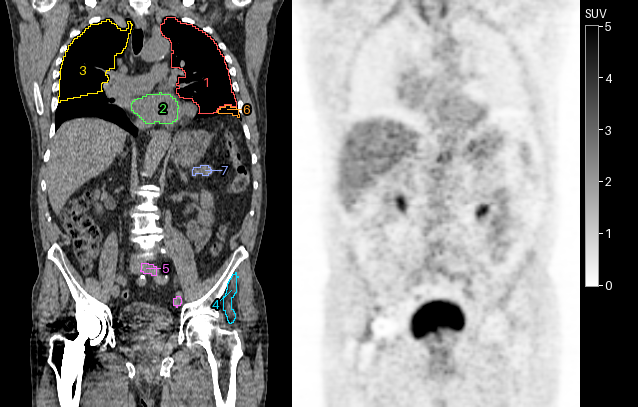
[18F]FDG PET/CT, coronal slice; CT on the left, PET in inverted gray scale on the right.
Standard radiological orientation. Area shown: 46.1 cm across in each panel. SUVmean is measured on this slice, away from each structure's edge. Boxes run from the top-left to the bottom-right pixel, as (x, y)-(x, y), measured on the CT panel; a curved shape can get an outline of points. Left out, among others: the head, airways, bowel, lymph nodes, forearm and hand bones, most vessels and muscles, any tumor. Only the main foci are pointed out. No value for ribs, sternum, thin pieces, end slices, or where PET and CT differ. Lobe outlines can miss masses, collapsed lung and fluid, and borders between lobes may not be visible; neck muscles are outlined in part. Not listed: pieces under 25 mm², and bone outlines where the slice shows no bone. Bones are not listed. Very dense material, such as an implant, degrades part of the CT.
The plane lies in the middle of the trunk.
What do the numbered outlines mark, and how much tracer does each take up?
1: left upper lobe, SUVmean 0.5, well below the liver
2: left atrium, SUVmean 1.6, below the liver
3: right upper lobe, SUVmean 0.5, well below the liver
4: left gluteus minimus, SUVmean 0.7
5: left iliac or femoral vein, SUVmean 1.8, below the liver
6: left lower lobe
7: pancreas, SUVmean 1.1, below the liver
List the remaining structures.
Right adrenal gland: (118, 148)-(125, 158)
Urinary bladder: (125, 311)-(170, 346); peak above SUV 5, the top of the scale
Left kidney: (198, 191)-(212, 224)
Right kidney: (94, 189)-(98, 196) and (96, 204)-(100, 211)
Liver: (46, 118)-(126, 213); SUVmean 2.2
Right lower lobe: outline (65, 107) (97, 107) (98, 109) (101, 107) (103, 109) (114, 107) (116, 117) (118, 117) (117, 109) (122, 111) (128, 123) (136, 132) (133, 134) (127, 128) (121, 127) (115, 121) (105, 117) (101, 112) (100, 115) (77, 112) (76, 117) (65, 119) (56, 128) (56, 109) (64, 109); SUVmean 0.4, well below the liver
Right middle lobe: (57, 92)-(114, 108); SUVmean 0.5, well below the liver
Stomach: (171, 129)-(210, 166); SUVmean 1.9, similar to the liver
Myocardium: (178, 101)-(195, 125); SUVmean 1.9, similar to the liver
Left ventricle: (178, 107)-(181, 117)
Aorta: (143, 131)-(170, 173) and (141, 38)-(169, 61); SUVmean 1.9, similar to the liver
Left iliac artery: (155, 276)-(167, 282) and (176, 291)-(181, 295)
Right iliac artery: (136, 274)-(145, 284) and (115, 274)-(125, 284)
Right common iliac vein: (129, 261)-(140, 271); SUVmean 2.0, similar to the liver
Right iliac vein: (110, 285)-(118, 297); SUVmean 1.3, below the liver
Inferior vena cava: (135, 124)-(145, 130)
Pulmonary artery: (110, 66)-(166, 95); SUVmean 1.5, below the liver
Left gluteus medius: (237, 263)-(253, 320); SUVmean 0.8
Right gluteus medius: (38, 264)-(56, 320); SUVmean 0.7
Right gluteus minimus: (54, 268)-(72, 310); SUVmean 0.8
Left iliopsoas: outline (166, 219) (168, 219) (170, 228) (181, 234) (191, 249) (196, 275) (200, 281) (211, 276) (225, 262) (225, 259) (231, 255) (222, 277) (218, 278) (215, 284) (193, 301) (185, 299) (176, 277); SUVmean 0.9
Right iliopsoas: outline (112, 234) (116, 238) (116, 271) (105, 301) (98, 301) (90, 293) (86, 292) (73, 277) (68, 269) (68, 263) (81, 278) (97, 279) (101, 249) (107, 238); SUVmean 0.9
Increased uptake in or close to the urinary bladder lies at (120, 300)-(171, 337); peak above SUV 5, the top of the scale.
A focus of increased uptake lies in the lower neck, left of the midline, next to the spine, at (149, 6)-(153, 14); peak SUV 3.4 in this picture. Focal uptake in the lower neck, right of the midline, next to the spine, at (128, 6)-(131, 16): peak SUV 3.1 in this picture.
There is also increased uptake at (185, 206)-(194, 215) and (106, 199)-(111, 207) (brightest of these: peak SUV 4.9 in this picture).